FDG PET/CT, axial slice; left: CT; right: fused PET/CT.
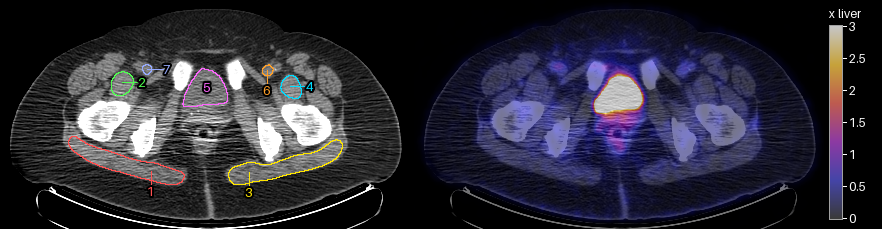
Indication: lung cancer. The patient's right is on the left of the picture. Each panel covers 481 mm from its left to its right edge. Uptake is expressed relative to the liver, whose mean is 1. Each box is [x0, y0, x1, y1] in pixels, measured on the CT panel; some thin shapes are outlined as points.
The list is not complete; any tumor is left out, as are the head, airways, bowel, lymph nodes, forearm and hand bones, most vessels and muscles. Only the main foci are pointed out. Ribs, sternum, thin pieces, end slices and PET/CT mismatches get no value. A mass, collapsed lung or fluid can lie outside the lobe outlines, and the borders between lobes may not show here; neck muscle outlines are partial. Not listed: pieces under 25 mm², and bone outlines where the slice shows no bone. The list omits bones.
Pelvic level.
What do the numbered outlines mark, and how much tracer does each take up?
1: right gluteus maximus, mean uptake 0.3 times the liver's
2: right iliopsoas, mean uptake 0.3 times the liver's
3: left gluteus maximus, mean uptake 0.2 times the liver's
4: left iliopsoas, mean uptake 0.2 times the liver's
5: urinary bladder, peak above 3 times the liver's mean, the top of the scale
6: left femoral vein
7: right femoral vein
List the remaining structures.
Left femoral artery: [274, 64, 280, 70]
Right femoral artery: [135, 62, 142, 69]